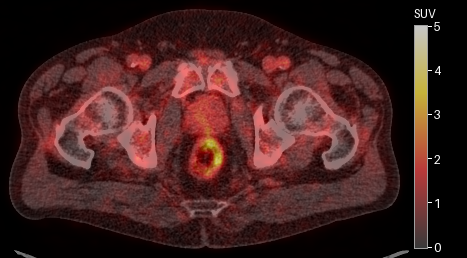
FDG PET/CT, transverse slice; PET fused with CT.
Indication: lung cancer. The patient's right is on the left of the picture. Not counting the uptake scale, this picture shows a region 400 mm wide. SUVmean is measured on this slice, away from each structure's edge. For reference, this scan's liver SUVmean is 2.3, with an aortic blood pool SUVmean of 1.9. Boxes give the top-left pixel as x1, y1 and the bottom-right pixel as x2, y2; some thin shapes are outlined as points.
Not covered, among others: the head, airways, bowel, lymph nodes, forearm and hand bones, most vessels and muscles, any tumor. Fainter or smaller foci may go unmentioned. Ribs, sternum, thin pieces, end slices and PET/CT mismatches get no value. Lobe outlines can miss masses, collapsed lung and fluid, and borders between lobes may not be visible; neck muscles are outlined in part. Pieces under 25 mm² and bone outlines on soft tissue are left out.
Pelvic level.
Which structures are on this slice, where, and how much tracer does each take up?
The left femoral artery is at x1=277 y1=56 x2=290 y2=69. Right femoral artery: x1=127 y1=55 x2=137 y2=66. The left femoral vein is at x1=262 y1=56 x2=276 y2=71. Right femoral vein: x1=138 y1=55 x2=150 y2=68. Left gluteus maximus x1=233 y1=161 x2=381 y2=224: SUVmean about 0.5. Right gluteus maximus, x1=27 y1=164 x2=176 y2=226, SUVmean about 0.5. The left iliopsoas is at x1=293 y1=61 x2=333 y2=101, SUVmean about 0.7. The right iliopsoas is at x1=88 y1=57 x2=126 y2=81, SUVmean about 0.8. Left acetabulum and ischium, x1=253 y1=107 x2=293 y2=167, SUVmean about 1.1. Left pubic bone x1=207 y1=61 x2=238 y2=96: SUVmean about 1.5. Right ischium, x1=117 y1=114 x2=156 y2=167, SUVmean about 1.3. Right pubic bone x1=171 y1=62 x2=203 y2=96: SUVmean about 1.5. Coccyx or lowest sacrum at x1=182 y1=201 x2=227 y2=213. Left femur, x1=274 y1=85 x2=358 y2=167, SUVmean about 0.7. The right femur is at x1=54 y1=86 x2=133 y2=167, SUVmean about 0.7.